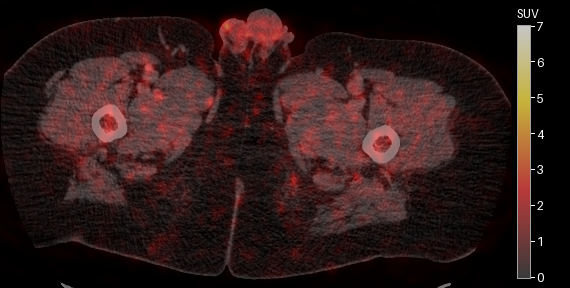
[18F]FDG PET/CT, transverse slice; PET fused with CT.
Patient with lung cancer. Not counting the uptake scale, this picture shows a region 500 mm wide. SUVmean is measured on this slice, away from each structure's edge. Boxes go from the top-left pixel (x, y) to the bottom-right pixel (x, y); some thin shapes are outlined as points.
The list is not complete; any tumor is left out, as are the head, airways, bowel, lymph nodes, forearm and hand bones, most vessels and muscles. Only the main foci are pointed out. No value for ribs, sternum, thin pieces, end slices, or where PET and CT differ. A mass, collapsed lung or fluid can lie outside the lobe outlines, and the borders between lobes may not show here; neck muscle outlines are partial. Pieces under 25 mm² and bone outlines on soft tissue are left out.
Upper thighs.
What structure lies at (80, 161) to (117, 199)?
Right gluteus maximus, SUVmean 0.8.
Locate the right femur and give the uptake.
At (92, 104) to (126, 141); SUVmean 1.6.
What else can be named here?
Left gluteus maximus: (323, 178) to (400, 228); SUVmean 0.7
Left femur: (362, 126) to (399, 163); SUVmean 1.4